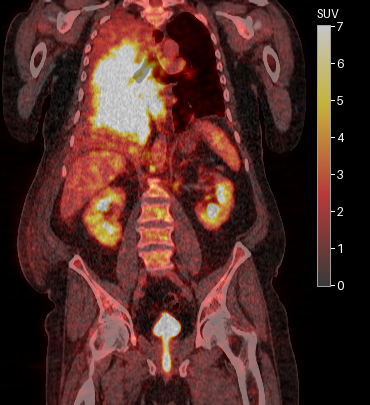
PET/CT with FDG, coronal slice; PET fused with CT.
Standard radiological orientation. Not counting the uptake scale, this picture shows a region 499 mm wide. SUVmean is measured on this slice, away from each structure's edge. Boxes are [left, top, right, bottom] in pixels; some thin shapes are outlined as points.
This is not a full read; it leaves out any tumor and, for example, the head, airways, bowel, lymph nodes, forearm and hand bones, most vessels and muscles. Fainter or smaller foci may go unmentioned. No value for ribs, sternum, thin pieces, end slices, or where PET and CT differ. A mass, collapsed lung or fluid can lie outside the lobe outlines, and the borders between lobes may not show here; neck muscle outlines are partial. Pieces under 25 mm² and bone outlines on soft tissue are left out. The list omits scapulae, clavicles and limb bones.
The plane lies in the middle of the trunk.
Left adrenal gland: [181, 157, 185, 166]. The right adrenal gland is at [121, 167, 128, 171]. Left kidney [195, 174, 232, 230]: SUVmean 4.2. Right kidney [82, 186, 125, 245]: SUVmean 4.3. Liver [60, 152, 125, 216]: SUVmean 2.7 away from the focus. Left lower lobe [172, 73, 223, 132]: SUVmean 0.7. Left upper lobe, [167, 13, 215, 96], SUVmean 0.6. Pancreas: [216, 167, 222, 170]. Spleen, [194, 122, 239, 171], SUVmean 2.9. Stomach, [179, 131, 198, 153], SUVmean 1.6. The aorta is at [151, 135, 166, 170] and [163, 39, 178, 55], SUVmean 2.5. The left iliac or femoral vein is at outline 169,270 174,272 181,279 183,285 189,287 192,294 190,301 186,299 181,285 169,278 167,275, SUVmean 1.4. Right iliac or femoral vein, [132, 268, 145, 305], SUVmean 1.6. Portal and splenic vein: [210, 159, 213, 162]. Pulmonary artery [167, 62, 180, 74]: SUVmean 1.9. Left gluteus medius, [238, 259, 262, 321], SUVmean 0.9. The right gluteus medius is at [65, 279, 81, 329], SUVmean 0.9. The left gluteus minimus is at [226, 276, 246, 325], SUVmean 0.9. Right gluteus minimus, [80, 277, 95, 323], SUVmean 0.9. The left psoas is at [171, 201, 199, 276], SUVmean 1.1. Left iliopsoas outline 228,257 231,257 228,269 203,297 199,297 195,290 196,283 199,283: SUVmean 0.9. Right iliopsoas, outline 134,206 137,210 134,221 135,231 137,232 137,243 135,244 137,265 135,266 134,282 128,292 126,303 121,305 94,280 90,272 112,283 117,282 117,259 122,232 and [96, 362, 103, 370], SUVmean 1.0. The left hip bone is at outline 236,242 240,242 248,249 249,256 235,268 226,287 224,306 228,311 229,318 228,320 210,321 207,324 203,335 211,345 210,348 196,346 197,317 200,306 208,292 229,269 233,260 and [179, 360, 188, 376], SUVmean 1.6. Right hip bone outline 74,255 80,257 87,273 93,280 121,306 125,307 132,326 134,344 132,344 130,336 126,335 120,325 115,323 102,325 98,321 100,307 93,289 85,277 77,273 68,263 and [147, 358, 154, 374]: SUVmean 1.7. Vertebrae (parts of six levels), [130, 0, 182, 12] and [146, 15, 164, 25] and [143, 178, 167, 196] and [138, 202, 172, 222] and [136, 227, 172, 246] and [140, 249, 172, 269], SUVmean 3.4. Right ribs at [122, 0, 130, 6] and [141, 11, 142, 16] and [100, 17, 109, 23] and [91, 32, 95, 38] and [85, 45, 89, 51] and [83, 58, 87, 65] and [80, 71, 85, 80] and [79, 88, 82, 100] and [74, 111, 79, 123] and [70, 137, 73, 145] and [63, 167, 64, 175]. Left ribs at [166, 11, 170, 18] and [195, 15, 206, 23] and [211, 34, 215, 44] and [216, 51, 219, 59] and [218, 64, 221, 70] and [220, 75, 224, 83] and [224, 90, 228, 100] and [227, 109, 231, 121] and [235, 131, 239, 141] and [244, 159, 248, 170].
Increased uptake in or close to the left kidney lies at [200, 184, 229, 224] and [205, 195, 209, 198]; brightest of these: peak above SUV 7, the top of the scale. On PET there is increased uptake at [86, 191, 118, 245], in or next to the right kidney (peak above SUV 7, the top of the scale).
Increased uptake in the chest, right of the midline covers [88, 37, 166, 143] (peak above SUV 7, the top of the scale). There is a focus of increased uptake in the lower chest or upper abdomen, right of the midline (peak SUV 5.0 in this picture), at [129, 146, 134, 153]. Focal uptake in the chest, near the midline, at [155, 52, 159, 57]: peak SUV 4.5 in this picture. Focal uptake over the liver, at [110, 176, 112, 179]: peak SUV 4.4 in this picture.
There is also increased uptake at [150, 165, 155, 170] and [147, 152, 148, 156] (highest among them: peak SUV 6.1 in this picture), outside the named organs. Uptake is also increased at [152, 313, 180, 370] (peak above SUV 7, the top of the scale).